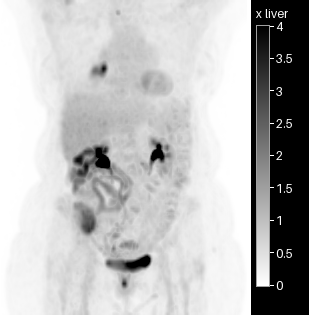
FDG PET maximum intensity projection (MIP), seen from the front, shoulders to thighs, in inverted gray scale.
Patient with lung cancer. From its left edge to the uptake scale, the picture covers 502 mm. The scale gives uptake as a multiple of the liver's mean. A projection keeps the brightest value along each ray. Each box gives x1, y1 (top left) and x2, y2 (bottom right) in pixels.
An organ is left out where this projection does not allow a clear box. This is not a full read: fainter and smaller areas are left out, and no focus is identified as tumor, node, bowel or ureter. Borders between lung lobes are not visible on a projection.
Liver x1=58 y1=89 x2=157 y2=173: projected value about 1.1 x the liver's mean. Left kidney x1=144 y1=132 x2=177 y2=180: peak above 4 times the liver's mean, the top of the scale. Right kidney x1=79 y1=139 x2=113 y2=185: peak above 4 times the liver's mean, the top of the scale. Urinary bladder x1=105 y1=252 x2=152 y2=275: peak above 4 times the liver's mean, the top of the scale.
Focal uptake in the chest, right of the midline, at x1=90 y1=62 x2=108 y2=78: peak uptake 3.9 times the liver's mean. There is a focus of increased uptake over the liver (peak uptake 3.9 times the liver's mean), at x1=73 y1=148 x2=96 y2=168. A focus of increased uptake lies over the right hip bone, at x1=80 y1=209 x2=96 y2=235; peak uptake 3.2 times the liver's mean.
Further increased uptake at x1=73 y1=177 x2=84 y2=190 and x1=121 y1=279 x2=127 y2=288 (brightest of these: peak uptake 3.4 times the liver's mean) lies outside the named organs, though on this projection it may overlap them. There is also increased uptake at x1=72 y1=170 x2=76 y2=178 on this projection (peak uptake 2.2 times the liver's mean).